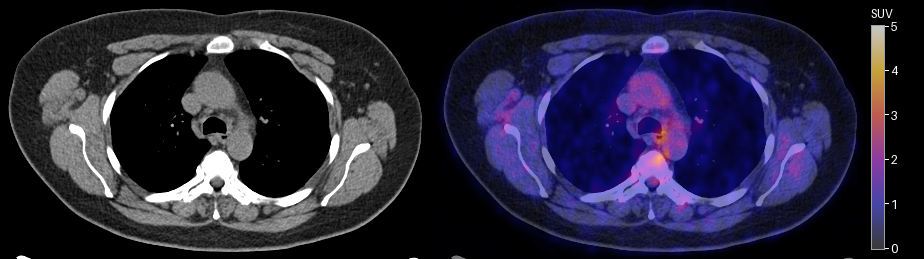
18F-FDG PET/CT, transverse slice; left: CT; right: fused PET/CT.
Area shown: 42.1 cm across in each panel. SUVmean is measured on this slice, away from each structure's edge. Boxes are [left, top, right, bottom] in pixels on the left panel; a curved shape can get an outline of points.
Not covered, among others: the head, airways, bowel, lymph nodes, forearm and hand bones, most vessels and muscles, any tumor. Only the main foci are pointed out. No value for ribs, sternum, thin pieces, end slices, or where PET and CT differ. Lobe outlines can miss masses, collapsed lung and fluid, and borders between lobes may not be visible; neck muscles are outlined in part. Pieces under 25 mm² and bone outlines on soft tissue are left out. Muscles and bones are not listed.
Thoracic level.
The lower lobe of the left lung is at [239, 139, 329, 196], mean SUV 0.7. The lower lobe of the right lung is at outline 208,145 191,178 164,192 145,188 128,173 131,169 175,165, mean SUV 0.8. The upper lobe of the left lung is at [225, 51, 329, 142], mean SUV 0.6. Upper lobe of the right lung [111, 56, 209, 171]: mean SUV 0.7. Aorta, [195, 72, 235, 108] and [227, 129, 252, 159], mean SUV 1.9.